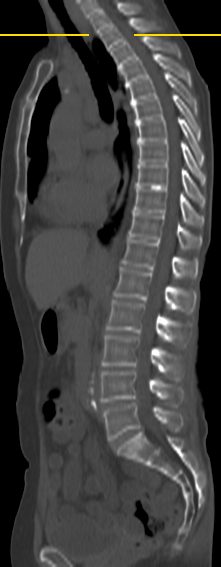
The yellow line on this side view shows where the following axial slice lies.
The line crosses the T2 vertebral body.
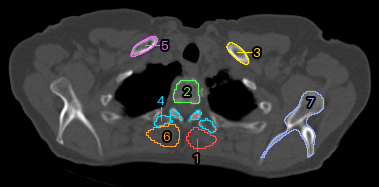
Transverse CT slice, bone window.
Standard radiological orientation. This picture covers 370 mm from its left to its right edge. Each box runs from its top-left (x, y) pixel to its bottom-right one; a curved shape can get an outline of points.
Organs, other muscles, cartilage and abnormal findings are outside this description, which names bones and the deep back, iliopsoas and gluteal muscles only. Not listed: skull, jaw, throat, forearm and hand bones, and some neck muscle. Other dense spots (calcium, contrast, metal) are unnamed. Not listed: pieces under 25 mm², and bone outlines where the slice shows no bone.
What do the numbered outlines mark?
1: left paraspinal muscles
2: T2
3: left clavicle
4: T3
5: right clavicle
6: right paraspinal muscles
7: left scapula
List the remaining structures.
Left rib 1: (242, 78) to (255, 89)
Left rib 2: (259, 103) to (270, 112)
Left rib 3: outline (211, 115) (231, 123) (262, 121) (265, 125) (259, 131) (253, 132) (244, 126) (217, 124) (213, 121)
Right rib 1: (117, 70) to (132, 82)
Right rib 2: (102, 95) to (112, 105)
Right rib 3: (102, 112) to (121, 123) and (140, 111) to (160, 119)
Right scapula: outline (59, 77) (69, 81) (83, 104) (83, 114) (91, 122) (102, 155) (98, 152) (94, 135) (76, 120) (65, 128) (62, 143) (58, 142) (59, 116) (64, 104) (50, 85)